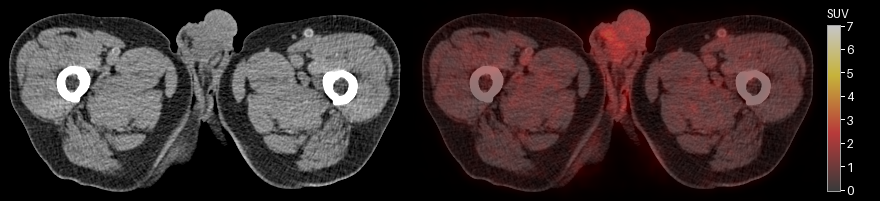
[18F]FDG PET/CT, transverse slice; CT on the left, PET fused with CT on the right.
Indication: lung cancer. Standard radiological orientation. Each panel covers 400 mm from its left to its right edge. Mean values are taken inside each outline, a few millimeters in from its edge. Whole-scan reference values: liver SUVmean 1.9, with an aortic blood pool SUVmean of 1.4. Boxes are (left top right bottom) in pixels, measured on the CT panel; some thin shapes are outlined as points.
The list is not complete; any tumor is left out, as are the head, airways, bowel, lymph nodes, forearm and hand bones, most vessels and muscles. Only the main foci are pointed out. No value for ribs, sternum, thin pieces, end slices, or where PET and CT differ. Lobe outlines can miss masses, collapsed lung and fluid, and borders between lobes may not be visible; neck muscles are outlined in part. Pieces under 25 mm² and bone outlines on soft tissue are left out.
Level of the upper thighs, below the pelvic bones.
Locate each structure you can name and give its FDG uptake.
The left gluteus maximus is at (305 124 343 166), SUVmean 0.6. The right gluteus maximus is at (68 125 112 166), SUVmean 0.6. The left femur is at (323 69 357 105), SUVmean 0.7. Right femur (57 65 89 102): SUVmean 0.8.